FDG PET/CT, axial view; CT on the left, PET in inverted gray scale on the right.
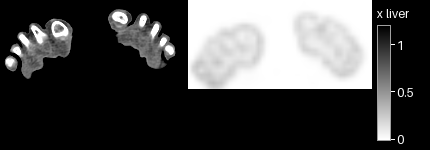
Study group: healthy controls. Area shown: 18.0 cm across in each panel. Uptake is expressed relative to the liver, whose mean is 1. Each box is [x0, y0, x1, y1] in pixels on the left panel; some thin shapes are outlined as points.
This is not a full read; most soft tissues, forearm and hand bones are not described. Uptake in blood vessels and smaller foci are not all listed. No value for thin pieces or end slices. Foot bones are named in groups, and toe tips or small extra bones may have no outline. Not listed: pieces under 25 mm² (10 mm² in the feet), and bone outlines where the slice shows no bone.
Ankle or foot level.
On this slice:
- Right metatarsal and toe bones: [51, 21, 67, 37] and [32, 26, 44, 42] and [20, 35, 30, 46] and [14, 48, 20, 54] and [8, 60, 12, 64]
- Left toe bones: [113, 12, 126, 24] and [151, 24, 158, 37] and [140, 16, 145, 26] and [166, 46, 172, 53] and [160, 38, 165, 45]